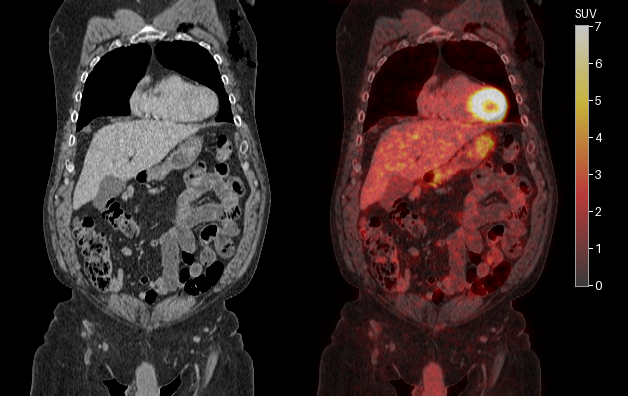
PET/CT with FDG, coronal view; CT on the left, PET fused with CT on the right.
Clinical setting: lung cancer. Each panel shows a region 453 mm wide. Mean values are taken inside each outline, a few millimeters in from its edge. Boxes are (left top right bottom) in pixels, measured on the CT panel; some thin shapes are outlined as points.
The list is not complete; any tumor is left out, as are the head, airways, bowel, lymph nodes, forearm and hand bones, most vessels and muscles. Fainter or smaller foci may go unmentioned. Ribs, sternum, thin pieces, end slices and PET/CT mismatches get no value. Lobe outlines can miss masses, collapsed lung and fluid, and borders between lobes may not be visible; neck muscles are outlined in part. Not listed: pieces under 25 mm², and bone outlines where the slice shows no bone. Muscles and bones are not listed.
The plane lies in the front part of the trunk.
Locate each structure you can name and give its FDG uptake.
Outlined structures:
Gallbladder: (93 176 125 207); SUVmean about 1.7, below the liver
Liver: (73 120 198 209); SUVmean about 2.4
Right middle lobe: (77 79 137 128); SUVmean about 0.4, well below the liver
Left upper lobe: outline 173,41 194,43 205,49 214,60 223,91 228,99 231,121 216,121 220,112 220,99 213,89 205,83 197,82 181,72 163,67 159,63 155,52 157,45 159,43 172,43; SUVmean about 0.5, well below the liver
Right upper lobe: (87 45 150 80); SUVmean about 0.4, well below the liver
Stomach: (145 135 201 179); SUVmean about 2.8, above the liver
Myocardium: (182 86 217 119); over SUV 7, where the scale ends
Right atrium: (128 83 154 115); SUVmean about 1.9, below the liver
Left ventricle: (193 92 213 112); SUVmean about 5.7, well above the liver
Right ventricle: (148 75 200 123); SUVmean about 1.9, below the liver
Portal and splenic vein: (127 150 133 157)